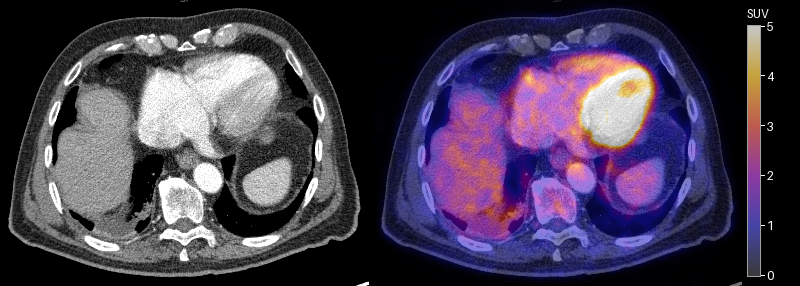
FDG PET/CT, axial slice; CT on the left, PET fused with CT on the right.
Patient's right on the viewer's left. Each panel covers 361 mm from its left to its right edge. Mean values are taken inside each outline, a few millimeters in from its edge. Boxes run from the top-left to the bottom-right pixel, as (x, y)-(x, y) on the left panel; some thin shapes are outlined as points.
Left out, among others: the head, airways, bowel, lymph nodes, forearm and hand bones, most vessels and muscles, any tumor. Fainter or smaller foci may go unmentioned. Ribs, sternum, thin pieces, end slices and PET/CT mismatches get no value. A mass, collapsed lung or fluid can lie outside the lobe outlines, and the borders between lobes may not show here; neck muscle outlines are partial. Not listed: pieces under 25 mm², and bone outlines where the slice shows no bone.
Level of the lung bases and upper abdomen.
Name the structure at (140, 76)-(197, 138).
Right atrium, mean SUV 2.2, similar to the liver.
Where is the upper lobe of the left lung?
At (286, 65)-(305, 96).
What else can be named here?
Left ventricle: (232, 80)-(273, 124)
Middle lobe of the right lung: (101, 56)-(120, 67)
Right ventricle: (175, 54)-(267, 112); mean SUV 2.8, above the liver
IVC: (138, 128)-(180, 149)
Liver: (55, 88)-(131, 215); mean SUV 2.3
Right paraspinal muscles: (126, 240)-(179, 259); mean SUV 0.8
Left paraspinal muscles: (191, 243)-(242, 259); mean SUV 0.7
Spleen: (243, 159)-(290, 204); mean SUV 2.0, similar to the liver
Heart muscle: (211, 68)-(282, 141); above the display maximum of SUV 5
Lower lobe of the right lung: (131, 154)-(162, 200) and outline (74, 88) (77, 88) (73, 103) (76, 115) (74, 121) (57, 134) (54, 159) (52, 140) (55, 123) (67, 94) and (72, 213)-(92, 229) and (138, 219)-(148, 231)
Left ribs: (286, 51)-(302, 76) and (314, 96)-(324, 121) and (315, 140)-(320, 161) and (305, 179)-(316, 205) and (243, 236)-(276, 246)
Vertebrae (parts of two levels): (160, 179)-(202, 224) and (160, 225)-(216, 246) and (180, 248)-(187, 259); mean SUV 1.8
Aorta: (194, 163)-(222, 193); mean SUV 2.0, similar to the liver
Right ribs: (64, 63)-(80, 84) and (49, 102)-(59, 124) and (46, 146)-(51, 167) and (49, 183)-(60, 212) and (86, 237)-(119, 250)
Lower lobe of the left lung: outline (309, 174) (299, 205) (277, 229) (262, 235) (237, 235) (218, 221) (214, 205) (224, 185) (246, 213) (276, 213) (294, 201) and (297, 108)-(316, 135) and (221, 157)-(234, 178); mean SUV 0.8, well below the liver